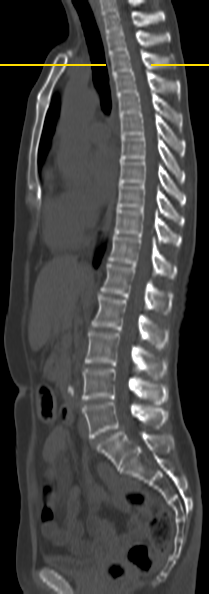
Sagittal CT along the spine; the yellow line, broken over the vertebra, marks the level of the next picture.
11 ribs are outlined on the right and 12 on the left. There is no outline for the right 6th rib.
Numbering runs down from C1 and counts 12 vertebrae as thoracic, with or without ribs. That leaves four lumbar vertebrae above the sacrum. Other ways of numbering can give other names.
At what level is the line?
The line runs through the body of T3.
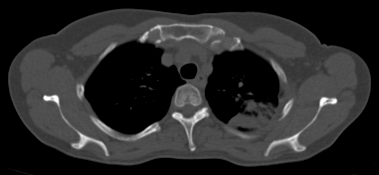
Axial CT, bone window.
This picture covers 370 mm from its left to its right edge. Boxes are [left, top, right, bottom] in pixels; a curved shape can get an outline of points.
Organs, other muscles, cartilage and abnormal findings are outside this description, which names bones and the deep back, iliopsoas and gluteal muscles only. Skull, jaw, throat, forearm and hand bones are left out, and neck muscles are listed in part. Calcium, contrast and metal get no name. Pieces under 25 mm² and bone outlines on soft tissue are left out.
T3 vertebra: [174, 84, 201, 106] and outline 197,112 206,112 207,115 193,124 192,141 195,149 190,149 187,132 183,125 173,117 173,113 190,118. Sternum at [160, 23, 216, 42]. Left clavicle at [211, 41, 218, 46]. Left scapula: outline 323,96 333,97 336,102 325,105 300,134 298,140 305,148 297,151 281,144 273,147 266,155 272,141 294,134 313,118. The right scapula is at outline 52,94 58,96 60,109 68,122 80,132 101,141 107,149 107,155 100,146 92,142 80,148 72,146 72,143 78,140 77,133 62,118 56,104 43,99 44,95. Left deep back muscles at [194, 122, 222, 144]. Right deep back muscles: [157, 122, 184, 146]. Right ribs: [97, 44, 115, 61] and [77, 84, 82, 100] and outline 91,116 122,136 138,135 156,122 159,128 135,140 120,140 106,134 94,123. Left ribs: [271, 61, 286, 81] and [279, 99, 292, 120] and [227, 129, 247, 137].